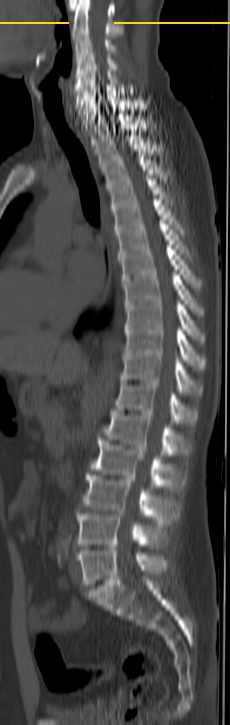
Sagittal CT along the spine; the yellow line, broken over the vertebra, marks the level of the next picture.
Level: C2.
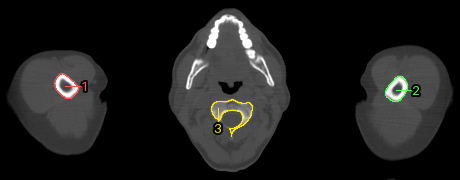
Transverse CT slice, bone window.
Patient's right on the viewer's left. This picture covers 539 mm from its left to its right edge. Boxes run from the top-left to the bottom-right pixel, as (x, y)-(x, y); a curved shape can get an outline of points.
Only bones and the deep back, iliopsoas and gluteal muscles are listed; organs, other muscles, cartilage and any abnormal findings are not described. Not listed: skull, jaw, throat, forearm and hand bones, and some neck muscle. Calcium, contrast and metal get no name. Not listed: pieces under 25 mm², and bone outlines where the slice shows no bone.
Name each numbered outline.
1: right humerus
2: left humerus
3: C2 vertebra